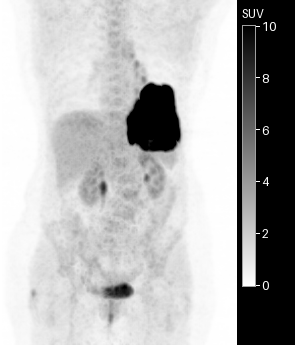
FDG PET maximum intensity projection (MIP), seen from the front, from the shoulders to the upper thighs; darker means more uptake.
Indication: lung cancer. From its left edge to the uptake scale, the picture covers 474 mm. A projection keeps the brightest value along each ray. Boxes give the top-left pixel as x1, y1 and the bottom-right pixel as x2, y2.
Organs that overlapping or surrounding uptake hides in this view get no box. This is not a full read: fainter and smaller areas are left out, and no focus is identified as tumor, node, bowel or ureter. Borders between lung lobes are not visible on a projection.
| Structure | Location | Uptake |
|---|---|---|
| liver | x1=49 y1=108 x2=158 y2=192 | projected value about SUV 2.7 |
| left kidney | x1=134 y1=145 x2=168 y2=203 | peak above SUV 10, the top of the scale |
| right kidney | x1=76 y1=157 x2=112 y2=210 | peak SUV 8.3 in this picture |
| urinary bladder | x1=95 y1=278 x2=134 y2=300 | peak above SUV 10, the top of the scale |
An area of increased uptake lies in the chest, left of the midline, covering x1=124 y1=83 x2=181 y2=153; peak above SUV 10, the top of the scale. Focal uptake in the left lung field, in or next to the left lower lobe, at x1=140 y1=76 x2=147 y2=84: peak SUV 4.7 in this picture.
Further areas of uptake project over the abdomen or pelvis at x1=108 y1=311 x2=113 y2=323; peak SUV 5.5 in this picture.